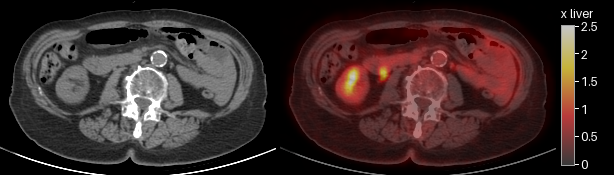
18F-FDG PET/CT, axial view; CT on the left, PET fused with CT on the right.
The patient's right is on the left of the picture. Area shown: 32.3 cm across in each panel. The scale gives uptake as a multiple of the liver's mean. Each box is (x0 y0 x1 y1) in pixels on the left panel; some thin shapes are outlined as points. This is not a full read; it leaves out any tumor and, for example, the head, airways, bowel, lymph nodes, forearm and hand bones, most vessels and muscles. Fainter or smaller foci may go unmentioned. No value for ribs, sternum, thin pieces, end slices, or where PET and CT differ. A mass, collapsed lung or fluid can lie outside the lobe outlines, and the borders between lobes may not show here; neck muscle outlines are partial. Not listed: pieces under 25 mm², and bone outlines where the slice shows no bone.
Abdomen.
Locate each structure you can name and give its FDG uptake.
Anatomy and uptake:
Right kidney: (56 65 88 103); about 1.4 x liver
Aorta: (150 50 166 64)
IVC: (121 54 139 63)
Left paraspinal muscles: (144 118 194 147); about 0.3 x liver
Right paraspinal muscles: (82 112 130 141); about 0.3 x liver
Left psoas muscle: (168 77 181 107); about 0.2 x liver
Right psoas muscle: (102 72 118 102); about 0.3 x liver
Vertebrae (parts of two levels): (109 68 171 121) and (128 108 137 119) and (144 111 153 119) and (134 123 140 137); about 0.5 x liver
Increased uptake in or close to the right kidney lies at (68 72 75 85); peak above the display maximum of 2.5 x liver.